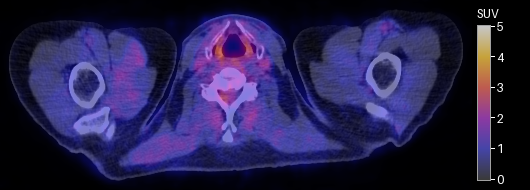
FDG PET/CT, axial view; PET fused with CT.
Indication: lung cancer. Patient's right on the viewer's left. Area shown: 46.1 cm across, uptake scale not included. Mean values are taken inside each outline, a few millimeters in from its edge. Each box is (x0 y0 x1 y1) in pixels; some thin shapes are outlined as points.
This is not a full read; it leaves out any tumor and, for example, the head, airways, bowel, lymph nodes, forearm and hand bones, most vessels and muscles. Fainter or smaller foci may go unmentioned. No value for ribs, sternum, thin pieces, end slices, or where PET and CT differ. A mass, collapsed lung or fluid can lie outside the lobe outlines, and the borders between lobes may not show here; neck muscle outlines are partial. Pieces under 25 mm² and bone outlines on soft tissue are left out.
Middle of the neck.
The left deep back muscles (part) are at (238 106 264 136), SUVmean 1.6. Right deep back muscles (part) (194 108 219 134): SUVmean 1.4. The right clavicle is at (107 126 113 136). Left humerus, (367 52 400 97), SUVmean 0.5. Right humerus, (69 61 104 108), SUVmean 0.7. The left scapula is at (367 103 386 117). The right scapula is at (75 107 107 133), SUVmean 0.9. Cervical vertebrae (parts of three levels), (220 68 239 76) and outline 215,74 226,82 233,82 240,74 245,77 239,88 216,89 219,98 228,105 242,94 246,83 256,83 256,96 240,102 231,115 234,131 230,124 223,128 226,111 222,105 202,94 202,83 210,85 and (223 132 231 141), SUVmean 1.3.